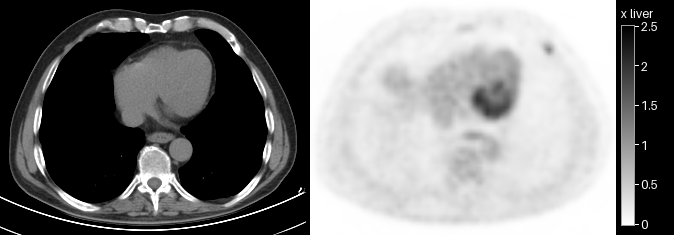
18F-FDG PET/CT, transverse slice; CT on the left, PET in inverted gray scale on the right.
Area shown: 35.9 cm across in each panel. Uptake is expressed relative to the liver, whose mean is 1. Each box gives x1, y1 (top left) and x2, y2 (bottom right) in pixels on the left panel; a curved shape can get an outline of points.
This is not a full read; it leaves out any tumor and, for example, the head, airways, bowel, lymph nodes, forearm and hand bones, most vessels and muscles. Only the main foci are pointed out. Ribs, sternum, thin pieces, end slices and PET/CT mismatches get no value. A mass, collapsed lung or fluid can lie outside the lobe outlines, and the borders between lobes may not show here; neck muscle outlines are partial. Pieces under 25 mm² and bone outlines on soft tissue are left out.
The slice passes through the chest.
| Structure | Location | Uptake |
|---|---|---|
| left lower lobe | x1=179 y1=67 x2=266 y2=200 | mean uptake 0.2 times the liver's |
| right lower lobe | x1=39 y1=61 x2=142 y2=202 | mean uptake 0.3 times the liver's |
| right middle lobe | x1=59 y1=33 x2=147 y2=68 | mean uptake 0.1 times the liver's |
| left upper lobe | x1=196 y1=29 x2=246 y2=77 | mean uptake 0.2 times the liver's |
| myocardium | outline 190,49 200,49 209,56 213,64 213,79 208,99 201,111 188,119 181,119 161,108 158,93 176,60 | - |
| right atrium | x1=113 y1=71 x2=153 y2=119 | mean uptake 0.7 times the liver's |
| left ventricle | x1=166 y1=54 x2=207 y2=113 | mean uptake 1.2 times the liver's |
| right ventricle | x1=127 y1=45 x2=186 y2=97 | mean uptake 0.7 times the liver's |
| aorta | x1=169 y1=138 x2=192 y2=161 | mean uptake 0.7 times the liver's |
| inferior vena cava | x1=121 y1=112 x2=143 y2=127 | - |
| left deep back muscles | x1=159 y1=196 x2=195 y2=212 | mean uptake 0.3 times the liver's |
| right deep back muscles | x1=116 y1=195 x2=151 y2=212 | mean uptake 0.3 times the liver's |
| sternum | x1=143 y1=24 x2=165 y2=32 | - |
| vertebrae (parts of two levels) | x1=138 y1=147 x2=170 y2=193 and x1=151 y1=195 x2=157 y2=209 | mean uptake 0.7 times the liver's |
| right ribs | x1=43 y1=63 x2=56 y2=90 and x1=34 y1=108 x2=41 y2=132 and x1=34 y1=148 x2=44 y2=175 and x1=119 y1=176 x2=139 y2=199 and outline 62,193 79,202 97,207 98,209 84,210 74,206 61,196 60,194 | - |
| left ribs | x1=230 y1=38 x2=239 y2=52 and x1=253 y1=72 x2=265 y2=96 and x1=266 y1=110 x2=273 y2=131 and x1=263 y1=144 x2=270 y2=162 and x1=169 y1=175 x2=197 y2=201 and x1=225 y1=177 x2=258 y2=206 | - |